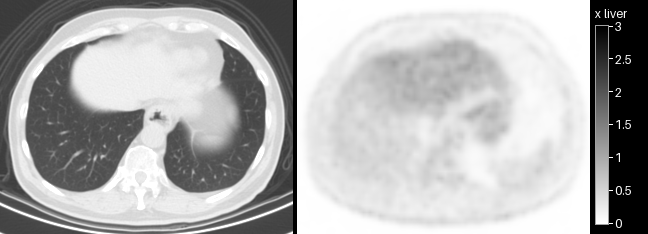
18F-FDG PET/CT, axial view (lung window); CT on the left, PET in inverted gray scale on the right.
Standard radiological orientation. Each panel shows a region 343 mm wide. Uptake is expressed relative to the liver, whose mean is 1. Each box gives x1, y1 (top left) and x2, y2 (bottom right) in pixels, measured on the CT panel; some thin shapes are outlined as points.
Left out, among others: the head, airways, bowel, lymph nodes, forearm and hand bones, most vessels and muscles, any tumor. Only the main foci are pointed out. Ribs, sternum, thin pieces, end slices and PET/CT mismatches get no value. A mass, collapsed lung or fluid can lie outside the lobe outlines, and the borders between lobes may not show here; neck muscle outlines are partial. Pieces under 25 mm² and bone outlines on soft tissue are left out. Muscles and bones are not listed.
Level of the lung bases and upper abdomen.
Liver, x1=74 y1=44 x2=184 y2=107, here 0.9 times the whole liver's mean. Lower lobe of the left lung x1=163 y1=78 x2=266 y2=191 and x1=223 y1=52 x2=236 y2=66: about 0.2 x liver. The lower lobe of the right lung is at x1=26 y1=48 x2=144 y2=191, about 0.4 x liver. Middle lobe of the right lung: x1=64 y1=35 x2=118 y2=49. The upper lobe of the left lung is at x1=218 y1=40 x2=257 y2=79. The stomach with its contents is at x1=176 y1=101 x2=195 y2=113. Right ventricle at x1=170 y1=50 x2=191 y2=67. The aorta is at x1=141 y1=123 x2=164 y2=147, about 0.5 x liver. The IVC is at x1=114 y1=98 x2=137 y2=109.